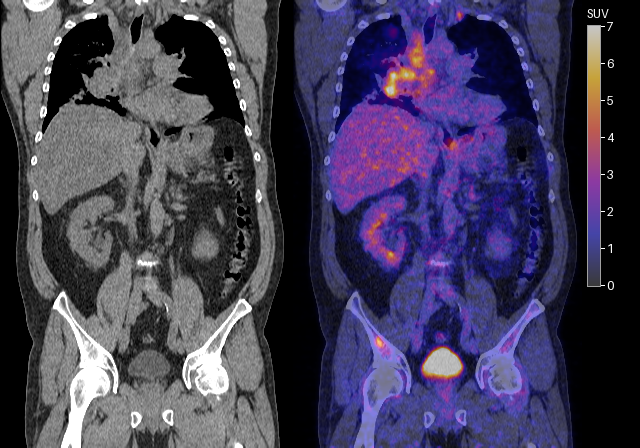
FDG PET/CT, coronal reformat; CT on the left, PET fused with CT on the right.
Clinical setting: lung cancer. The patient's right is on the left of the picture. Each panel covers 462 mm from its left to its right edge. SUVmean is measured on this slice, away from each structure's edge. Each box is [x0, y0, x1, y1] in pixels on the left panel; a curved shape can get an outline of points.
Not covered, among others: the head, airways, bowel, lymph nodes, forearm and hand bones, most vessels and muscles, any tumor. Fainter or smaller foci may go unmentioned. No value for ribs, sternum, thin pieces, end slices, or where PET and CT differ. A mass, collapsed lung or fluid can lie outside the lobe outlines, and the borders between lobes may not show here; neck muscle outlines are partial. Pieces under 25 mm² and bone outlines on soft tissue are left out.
The plane lies in the middle of the trunk.
| Structure | Location | Uptake |
|---|---|---|
| left adrenal gland | [169, 184, 184, 200] | - |
| right adrenal gland | [118, 176, 125, 185] | - |
| urinary bladder | [127, 354, 168, 378] | peak above SUV 7, the top of the scale |
| left kidney | [191, 227, 217, 258] | - |
| right kidney | [66, 195, 112, 263] | SUVmean 2.6 |
| liver | [35, 105, 128, 215] and [136, 142, 144, 160] | SUVmean 2.6 |
| left lower lobe | [208, 96, 243, 125] and [165, 129, 179, 134] | SUVmean 0.5 |
| right lower lobe | [48, 67, 82, 106] and outline 110,97 117,97 115,100 120,108 124,111 122,115 106,104 99,104 98,101 106,101 109,105 114,100 and outline 48,107 49,109 57,110 48,120 48,123 44,130 42,130 43,122 46,117 and [82, 92, 94, 102] | SUVmean 0.6 |
| left upper lobe | [155, 15, 234, 96] | SUVmean 0.6 |
| right upper lobe | [52, 17, 112, 74] | SUVmean 0.8 |
| pancreas | [196, 174, 218, 181] | SUVmean 1.1 |
| stomach | [159, 126, 213, 171] | SUVmean 1.9; within 1 cm of its outline or inside it: peak SUV 4.5 in this picture |
| myocardium | [171, 94, 211, 125] | SUVmean 1.6 |
| left atrium | [129, 88, 175, 119] | SUVmean 2.0 |
| left ventricle | [173, 107, 190, 117] | - |
| aorta | [149, 193, 164, 235] and [139, 39, 159, 55] | SUVmean 1.8 |
| left iliac artery | [168, 317, 176, 346] and [160, 292, 172, 314] | SUVmean 1.5 |
| right iliac artery | [135, 306, 142, 312] | - |
| left iliac vein | [146, 289, 162, 306] and [171, 337, 184, 353] | SUVmean 1.8 |
| right iliac vein | [126, 285, 140, 323] and [119, 328, 128, 351] | SUVmean 1.7 |
| inferior vena cava | [122, 122, 140, 235] | SUVmean 2.3 |
| pulmonary artery | [154, 56, 172, 74] | SUVmean 1.8 |
| left gluteus medius | [240, 315, 259, 374] | SUVmean 0.8 |
| right gluteus medius | [40, 311, 62, 391] | SUVmean 0.9 |
| left gluteus minimus | [225, 322, 242, 378] | SUVmean 0.9 |
| right gluteus minimus | [61, 321, 78, 378] | SUVmean 0.9 |
| left iliopsoas | [173, 277, 234, 350] and [221, 403, 231, 417] and [230, 388, 236, 398] | SUVmean 0.8 |
| right iliopsoas | [72, 253, 129, 350] | SUVmean 0.9 |
| left ilium and acetabulum | outline 239,298 243,298 247,302 250,310 231,324 219,351 220,361 218,365 207,363 202,365 199,370 192,372 189,375 190,387 188,389 183,381 182,374 185,358 190,352 199,349 219,326 229,318 | SUVmean 1.5 |
| left inferior pubic (ischiopubic) ramus | [162, 409, 172, 425] | SUVmean 1.5 |
| right ilium and acetabulum | outline 62,291 67,298 67,306 73,318 103,349 109,352 117,375 115,393 112,389 112,382 110,381 109,383 100,372 97,370 82,370 80,366 80,349 75,332 70,322 56,308 53,308 57,296 | SUVmean 1.4 away from the focus |
| right inferior pubic (ischiopubic) ramus | [130, 411, 140, 426] | SUVmean 1.3 |
| left clavicle | [181, 0, 186, 1] | - |
| right clavicle | [83, 0, 92, 3] | - |
| left femur | [194, 364, 228, 396] and [234, 442, 242, 447] | SUVmean 0.8 |
| right femur | [60, 367, 108, 447] | SUVmean 0.9 |
| right humerus | [23, 0, 53, 10] | SUVmean 0.6 |
| vertebrae (parts of two levels) | [135, 0, 139, 3] and [138, 261, 154, 265] | - |
| right ribs | [84, 13, 95, 18] and [65, 21, 74, 27] and [54, 37, 60, 44] and [48, 52, 53, 61] and [45, 67, 50, 74] and [43, 82, 48, 91] and [40, 107, 46, 117] and [35, 131, 40, 141] and [32, 156, 36, 164] and [33, 189, 36, 200] | - |
| left ribs | [184, 15, 197, 20] and [205, 21, 214, 27] and [218, 37, 225, 44] and [224, 49, 229, 55] and [228, 62, 234, 70] and [234, 79, 238, 87] and [239, 99, 245, 110] and [244, 126, 250, 136] and [254, 152, 259, 160] and [256, 189, 261, 201] | - |
Increased uptake in or close to the right kidney lies at [76, 221, 87, 233], [88, 214, 91, 216] and [94, 251, 100, 258]; highest among them: peak SUV 5.9 in this picture.
Increased uptake in the chest, right of the midline covers [90, 67, 140, 96] (peak above SUV 7, the top of the scale). A focus of increased uptake lies in the chest, right of the midline, at [115, 39, 131, 68]; peak SUV 5.9 in this picture. A focus of increased uptake lies in the right ilium, at [83, 337, 89, 346]; peak SUV 5.7 in this picture. A focus of increased uptake lies in the lower neck or upper chest, left of the midline, next to the left upper lobe, at [165, 13, 168, 18]; peak SUV 4.8 in this picture. There is a focus of increased uptake in the chest, right of the midline (peak SUV 4.3 in this picture), at [122, 90, 127, 93]. Focal uptake in the chest, right of the midline, at [109, 90, 112, 93]: peak SUV 3.7 in this picture.